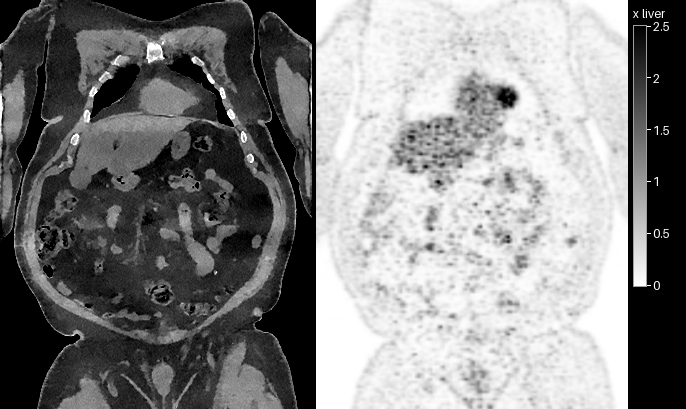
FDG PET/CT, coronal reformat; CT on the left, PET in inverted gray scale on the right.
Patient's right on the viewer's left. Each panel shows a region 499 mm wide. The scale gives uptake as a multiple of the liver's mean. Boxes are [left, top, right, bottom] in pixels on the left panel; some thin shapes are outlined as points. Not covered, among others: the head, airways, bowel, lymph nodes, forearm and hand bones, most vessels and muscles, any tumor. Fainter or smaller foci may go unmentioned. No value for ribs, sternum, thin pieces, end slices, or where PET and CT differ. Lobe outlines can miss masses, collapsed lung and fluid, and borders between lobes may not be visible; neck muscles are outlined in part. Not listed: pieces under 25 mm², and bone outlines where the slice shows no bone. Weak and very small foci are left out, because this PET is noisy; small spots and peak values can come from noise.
The plane lies in the front part of the trunk.
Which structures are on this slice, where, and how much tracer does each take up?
Gallbladder at [69, 176, 80, 188]. Liver, [70, 113, 189, 188], mean uptake on this slice 1.0 times the whole liver's mean. Right middle lobe, [90, 73, 134, 115], mean uptake 0.1 times the liver's. The left upper lobe is at outline 184,51 194,63 201,66 207,79 219,91 221,102 232,121 231,123 222,122 218,118 215,105 218,96 212,90 204,87 201,82 198,82 191,75 171,68 168,64 179,58, mean uptake 0.1 times the liver's. The right upper lobe is at [115, 64, 139, 75]. The stomach is at [171, 130, 190, 158] and [112, 174, 137, 189], mean uptake 0.8 times the liver's. Myocardium [186, 94, 196, 104]: peak above 2.5 times the liver's mean, the top of the scale. Right ventricle [140, 76, 187, 115]: mean uptake 1.2 times the liver's. Sternum: [146, 43, 162, 62]. The right ribs are at [98, 71, 109, 82] and [89, 86, 95, 97] and [83, 110, 89, 122] and [70, 134, 78, 144]. The left ribs are at [196, 58, 203, 64] and [206, 75, 213, 83] and [219, 88, 224, 98] and [227, 109, 234, 119] and [241, 131, 246, 142] and [247, 154, 252, 160].